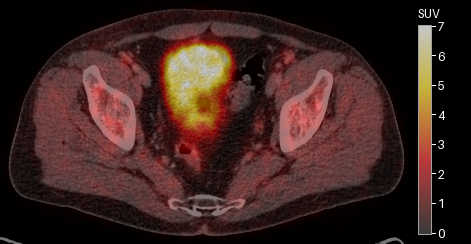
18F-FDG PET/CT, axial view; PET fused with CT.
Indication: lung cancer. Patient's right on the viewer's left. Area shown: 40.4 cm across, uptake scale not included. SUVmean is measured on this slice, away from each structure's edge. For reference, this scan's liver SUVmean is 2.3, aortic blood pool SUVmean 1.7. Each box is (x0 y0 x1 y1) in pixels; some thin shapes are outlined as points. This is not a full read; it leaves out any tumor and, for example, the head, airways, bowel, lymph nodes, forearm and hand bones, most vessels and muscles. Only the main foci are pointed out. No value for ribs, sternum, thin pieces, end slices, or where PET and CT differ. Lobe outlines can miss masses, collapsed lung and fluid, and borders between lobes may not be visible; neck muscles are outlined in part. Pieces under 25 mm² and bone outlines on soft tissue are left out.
The slice passes through the pelvis.
The urinary bladder is at (169 47 223 133), peak over SUV 7, where the scale ends. The left iliac artery is at (273 70 281 83). The right iliac artery is at (132 63 140 71). The left iliac vein is at (265 73 277 95). Right iliac vein at (138 70 151 86). Left gluteus maximus, (245 163 369 214), SUVmean about 0.7. Right gluteus maximus (41 150 167 215): SUVmean about 0.7. Left gluteus medius, (296 83 378 166), SUVmean about 0.9. Right gluteus medius (35 83 86 160): SUVmean about 0.9. Left gluteus minimus, outline 342,76 352,81 343,120 328,137 309,145 332,112 336,84, SUVmean about 1.0. The right gluteus minimus is at outline 64,73 75,76 84,112 103,133 106,143 85,135 68,114 61,94, SUVmean about 0.9. Left iliopsoas, (276 52 337 100), SUVmean about 0.9. Right iliopsoas, (76 52 137 95), SUVmean about 0.9. Left ilium, (279 70 332 151), SUVmean about 1.6. Right ilium, (82 66 135 149), SUVmean about 1.5. Sacrum, (168 195 244 215), SUVmean about 0.4.